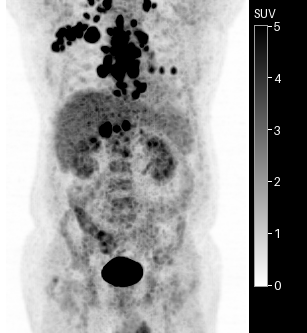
MIP of an FDG PET scan, anterior view, shoulders to thighs, in inverted gray scale.
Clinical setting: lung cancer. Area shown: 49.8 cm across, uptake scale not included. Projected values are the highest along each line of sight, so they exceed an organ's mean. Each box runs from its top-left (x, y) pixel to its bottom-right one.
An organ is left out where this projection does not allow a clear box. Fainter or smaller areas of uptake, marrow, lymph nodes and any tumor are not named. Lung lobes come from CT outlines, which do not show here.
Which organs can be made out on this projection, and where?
Liver (54, 89) to (156, 173): around SUV 3.1 as projected. Spleen (146, 102) to (194, 158): around SUV 2.3 as projected. Right kidney (64, 123) to (110, 177): peak above the display maximum of SUV 5. Left kidney (139, 127) to (179, 182): peak above the display maximum of SUV 5. The bladder is at (100, 254) to (143, 288), peak above the display maximum of SUV 5.
A focus of increased uptake lies in the right lung field, in or next to the upper lobe of the right lung, at (83, 26) to (100, 43); peak above the display maximum of SUV 5. An area of increased uptake lies in the chest, right of the midline, covering (50, 22) to (88, 53); peak above the display maximum of SUV 5. Increased uptake in the chest covers (96, 14) to (146, 101) (peak above the display maximum of SUV 5). A focus of increased uptake lies in the lower neck, left of the midline, at (141, 0) to (157, 12); peak above the display maximum of SUV 5. Focal uptake in the lower neck, right of the midline, at (96, 0) to (113, 14): peak above the display maximum of SUV 5. A focus of increased uptake lies in the lower neck or upper chest, right of the midline, at (82, 13) to (90, 20); peak above the display maximum of SUV 5.
Further areas of uptake project over the abdomen or pelvis at (121, 119) to (133, 131), (112, 125) to (124, 137) and (96, 230) to (106, 240); brightest of these: peak above the display maximum of SUV 5.